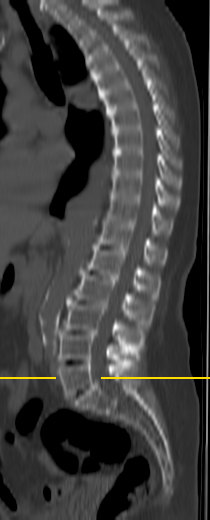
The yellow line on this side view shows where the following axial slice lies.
Level: L5.
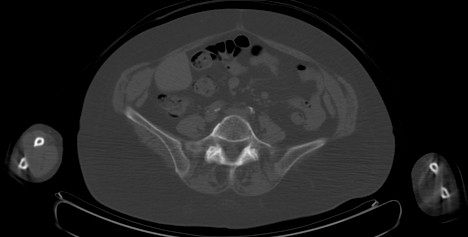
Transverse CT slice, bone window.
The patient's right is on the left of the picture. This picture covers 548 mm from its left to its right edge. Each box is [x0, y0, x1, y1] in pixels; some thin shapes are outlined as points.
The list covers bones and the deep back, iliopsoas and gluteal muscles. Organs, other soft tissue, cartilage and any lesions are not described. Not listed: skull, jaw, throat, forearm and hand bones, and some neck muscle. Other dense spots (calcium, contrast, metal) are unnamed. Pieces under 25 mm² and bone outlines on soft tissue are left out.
Anatomy:
- L5 vertebra: outline 231,115 246,121 254,135 273,150 249,146 247,140 210,138 201,144 199,142 218,123 and outline 247,148 254,159 236,166 231,177 231,167 228,164 209,161 210,157 220,150 228,161 235,162
- Left ilium: outline 320,139 325,140 321,146 302,155 283,174 276,170 276,164 289,149
- Right ilium: outline 127,107 180,143 189,164 185,175 181,177 176,171 173,159 161,140 125,114
- Sacrum: [185, 142, 200, 152]
- Left deep back muscles: [238, 164, 275, 194]
- Right deep back muscles: [189, 161, 226, 192]
- Right gluteus medius: outline 131,124 142,127 162,143 170,158 169,164 135,134
- Left psoas: [259, 116, 283, 142]
- Right psoas: [177, 116, 203, 136]